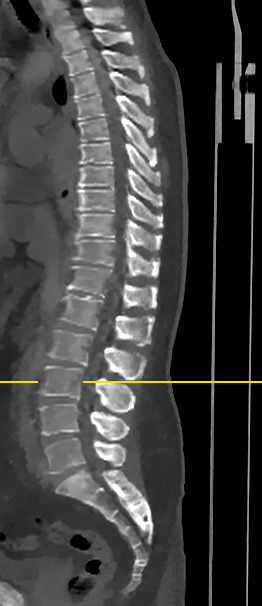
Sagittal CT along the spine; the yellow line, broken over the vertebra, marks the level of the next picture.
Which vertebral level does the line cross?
The slice is at L3.
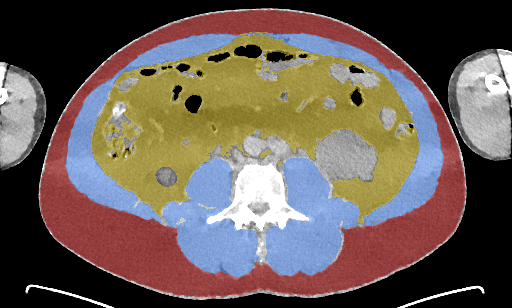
Axial CT, soft-tissue window, with three tissues tinted.
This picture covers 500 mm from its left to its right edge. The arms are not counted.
Tissue areas on this L3 slice:
Red: subcutaneous fat, 272 cm²
Blue: skeletal muscle, 231 cm²
Yellow: visceral fat, 284 cm²